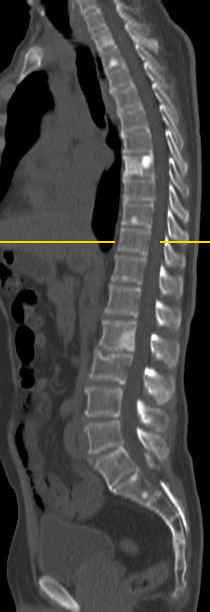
The yellow line on this side view shows where the following axial slice lies.
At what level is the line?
The line runs through the body of T11.
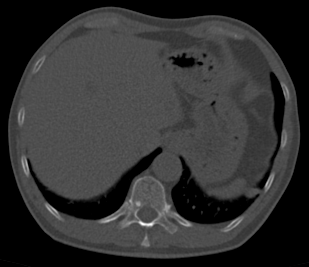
Axial CT, bone window.
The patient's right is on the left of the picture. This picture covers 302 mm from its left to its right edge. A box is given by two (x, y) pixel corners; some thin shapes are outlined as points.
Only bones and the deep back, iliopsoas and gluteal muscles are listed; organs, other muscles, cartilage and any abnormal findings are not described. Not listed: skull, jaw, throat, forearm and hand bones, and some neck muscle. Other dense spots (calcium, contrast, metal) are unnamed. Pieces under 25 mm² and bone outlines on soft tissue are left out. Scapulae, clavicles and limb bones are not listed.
The part of T10 is at (141, 235)-(148, 246). T11 vertebra at (117, 177)-(177, 233). Left 7th rib at (280, 83)-(289, 100). The left 8th rib is at (282, 129)-(285, 146). The left 9th rib is at (265, 172)-(273, 191). Left 10th rib: (222, 215)-(244, 231). The left 11th rib is at (166, 206)-(192, 226). The right 7th rib is at (32, 56)-(44, 71). The right 8th rib is at (19, 107)-(24, 125). Right 9th rib at (22, 155)-(28, 174). The right 10th rib is at (45, 203)-(61, 219). Right 11th rib: (97, 202)-(128, 223). The left deep back muscles are at (151, 229)-(215, 246). The right deep back muscles are at (89, 224)-(141, 243).